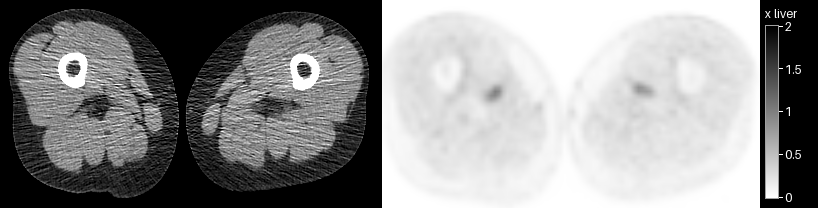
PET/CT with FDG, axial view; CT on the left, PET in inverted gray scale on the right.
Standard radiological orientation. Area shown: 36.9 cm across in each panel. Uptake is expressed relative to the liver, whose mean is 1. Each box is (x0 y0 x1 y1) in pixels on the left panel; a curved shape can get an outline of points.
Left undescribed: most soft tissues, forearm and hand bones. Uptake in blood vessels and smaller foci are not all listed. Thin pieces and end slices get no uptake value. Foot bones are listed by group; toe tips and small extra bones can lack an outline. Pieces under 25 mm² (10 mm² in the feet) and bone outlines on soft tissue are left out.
Thigh level.
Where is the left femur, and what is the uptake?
At (290 53 319 90); mean uptake 0.1 times the liver's.
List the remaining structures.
Right femur: (58 52 87 88); mean uptake 0.2 times the liver's